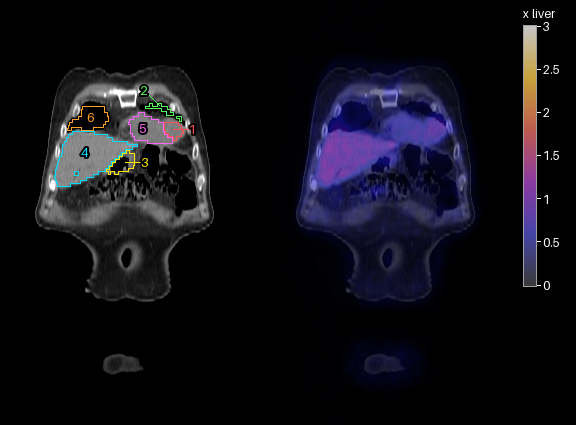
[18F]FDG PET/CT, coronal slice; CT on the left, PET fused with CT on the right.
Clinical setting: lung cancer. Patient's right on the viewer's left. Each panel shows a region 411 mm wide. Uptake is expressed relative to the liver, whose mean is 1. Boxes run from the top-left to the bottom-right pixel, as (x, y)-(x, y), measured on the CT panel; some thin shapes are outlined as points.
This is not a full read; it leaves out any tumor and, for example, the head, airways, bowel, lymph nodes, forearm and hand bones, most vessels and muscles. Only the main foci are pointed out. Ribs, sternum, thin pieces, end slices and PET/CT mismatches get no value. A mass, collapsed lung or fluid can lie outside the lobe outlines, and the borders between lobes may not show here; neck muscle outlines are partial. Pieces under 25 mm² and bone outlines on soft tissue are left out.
The plane lies in the front part of the trunk.
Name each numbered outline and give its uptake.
1: myocardium
2: left upper lobe
3: stomach, mean uptake 0.5 times the liver's
4: liver, mean uptake on this slice 0.9 times the whole liver's mean
5: right ventricle, mean uptake 0.7 times the liver's
6: right middle lobe, mean uptake 0.4 times the liver's
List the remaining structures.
Right upper lobe: (87, 103)-(94, 105)
Sternum: (118, 91)-(136, 108)
Right ribs: (73, 106)-(79, 115) and (61, 125)-(65, 136) and (56, 147)-(58, 155) and (49, 175)-(54, 190)
Left ribs: (185, 122)-(190, 130) and (193, 144)-(197, 158) and (200, 175)-(203, 177)